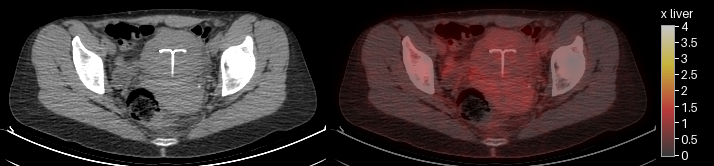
PET/CT with FDG, axial slice; left: CT; right: fused PET/CT.
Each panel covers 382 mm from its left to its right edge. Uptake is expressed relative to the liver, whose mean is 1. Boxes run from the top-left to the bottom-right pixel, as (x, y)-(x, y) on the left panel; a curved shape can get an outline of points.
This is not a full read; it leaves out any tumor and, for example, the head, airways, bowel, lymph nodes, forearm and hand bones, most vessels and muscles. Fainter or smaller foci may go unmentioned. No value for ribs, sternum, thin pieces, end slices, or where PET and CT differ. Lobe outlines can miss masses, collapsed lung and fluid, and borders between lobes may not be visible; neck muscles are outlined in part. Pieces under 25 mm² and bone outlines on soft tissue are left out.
Pelvic level.
Anatomy and uptake:
- Left external iliac or femoral artery: (215, 34)-(222, 40)
- Right external iliac artery: (101, 38)-(109, 43)
- Left external iliac or femoral vein: (210, 40)-(218, 53)
- Right external iliac vein: (107, 43)-(115, 54)
- Left gluteus maximus: outline (282, 77) (283, 98) (273, 109) (202, 137) (194, 138) (190, 135) (192, 128) (201, 121); mean uptake 0.2 times the liver's
- Right gluteus maximus: outline (41, 83) (66, 90) (120, 118) (139, 130) (143, 139) (135, 140) (113, 134) (51, 109) (41, 98); mean uptake 0.3 times the liver's
- Left gluteus medius: (260, 28)-(285, 85); mean uptake 0.2 times the liver's
- Right gluteus medius: (33, 33)-(64, 87); mean uptake 0.3 times the liver's
- Left gluteus minimus: (252, 32)-(265, 81)
- Right gluteus minimus: (55, 33)-(81, 85); mean uptake 0.3 times the liver's
- Left iliopsoas: (220, 19)-(249, 48); mean uptake 0.3 times the liver's
- Right iliopsoas: (71, 24)-(105, 56); mean uptake 0.3 times the liver's
- Left ilium and acetabulum: (221, 36)-(254, 95); mean uptake 0.4 times the liver's
- Right ilium: (72, 36)-(103, 93); mean uptake 0.7 times the liver's
- Coccyx or lowest sacrum: (154, 139)-(176, 145)